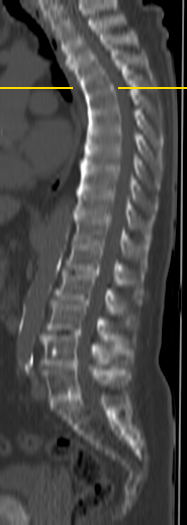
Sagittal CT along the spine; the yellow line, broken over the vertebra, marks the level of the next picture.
The slice is at T5.
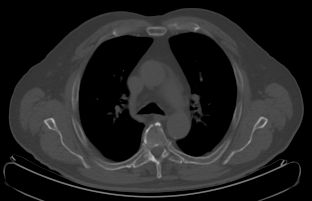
Axial CT, bone window.
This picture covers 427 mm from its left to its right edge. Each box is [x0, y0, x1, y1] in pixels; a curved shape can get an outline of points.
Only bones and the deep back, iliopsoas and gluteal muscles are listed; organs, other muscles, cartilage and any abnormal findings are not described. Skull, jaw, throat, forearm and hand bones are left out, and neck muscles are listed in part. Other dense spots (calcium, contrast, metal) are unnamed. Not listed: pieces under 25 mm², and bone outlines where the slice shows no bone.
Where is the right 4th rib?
At [72, 78, 78, 108].
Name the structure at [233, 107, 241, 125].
Left 5th rib.
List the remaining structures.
Left deep back muscles: [162, 161, 184, 174]
Left scapula: outline 260,117 266,118 266,123 262,127 256,128 253,131 251,139 247,145 235,152 224,162 233,151 240,149 247,143 251,136 254,124
Right scapula: outline 48,118 54,120 64,144 70,150 80,155 89,167 85,166 75,154 63,145 59,134 55,130 46,125 44,120
T5 vertebra: [144, 123, 167, 146] and [153, 161, 160, 177]
Part of T6: outline 149,147 151,147 150,153 156,160 149,160 134,167 134,164 143,157 and [169, 157, 181, 162] and [161, 150, 168, 157]
Left 4th rib: [234, 66, 242, 89]
Right 6th rib: outline 142,147 144,149 143,153 129,167 106,169 99,165 100,161 106,163 126,161 132,158
Sternum: [147, 26, 165, 35]
Right deep back muscles: [134, 162, 155, 176]
Left 6th rib: outline 169,142 176,150 195,158 207,157 225,142 228,144 215,160 202,164 183,161 168,149
Right 5th rib: [73, 121, 85, 145]